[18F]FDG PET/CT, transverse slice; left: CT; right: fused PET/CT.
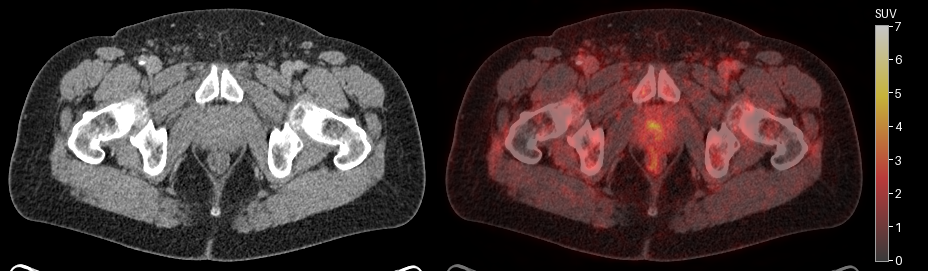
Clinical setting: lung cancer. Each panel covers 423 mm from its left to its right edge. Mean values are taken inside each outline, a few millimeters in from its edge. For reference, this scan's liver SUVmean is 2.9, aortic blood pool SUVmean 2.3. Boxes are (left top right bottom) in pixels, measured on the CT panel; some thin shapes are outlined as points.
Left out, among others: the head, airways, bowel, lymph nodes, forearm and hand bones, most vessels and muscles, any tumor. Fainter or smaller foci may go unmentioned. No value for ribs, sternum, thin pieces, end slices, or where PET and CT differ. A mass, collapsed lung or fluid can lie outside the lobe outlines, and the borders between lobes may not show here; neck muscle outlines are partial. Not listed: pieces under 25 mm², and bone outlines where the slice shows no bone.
The slice passes through the pelvis.
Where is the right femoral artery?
At (138 56 146 64).
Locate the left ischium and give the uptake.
At (267 125 302 178); SUVmean 1.5.
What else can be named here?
Left gluteus maximus: (238 167 377 229); SUVmean 0.7
Left iliopsoas: (304 67 345 109); SUVmean 0.8
Left pubic body: (221 70 242 103); SUVmean 2.0
Right pubic body: (195 65 217 104); SUVmean 2.1
Right femoral vein: (147 58 160 70)
Right femur: (68 97 148 163); SUVmean 0.9
Right gluteus maximus: (58 161 188 226); SUVmean 0.8
Left femoral artery: (295 61 303 70)
Left femoral vein: (281 62 293 75)
Right ischium: (132 125 166 175); SUVmean 1.7
Right iliopsoas: (100 64 139 94); SUVmean 0.6
Coccyx or lowest sacrum: (211 207 219 215)
Left femur: (288 101 370 170); SUVmean 0.9